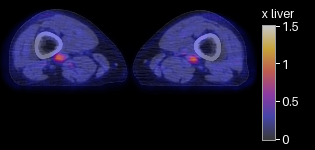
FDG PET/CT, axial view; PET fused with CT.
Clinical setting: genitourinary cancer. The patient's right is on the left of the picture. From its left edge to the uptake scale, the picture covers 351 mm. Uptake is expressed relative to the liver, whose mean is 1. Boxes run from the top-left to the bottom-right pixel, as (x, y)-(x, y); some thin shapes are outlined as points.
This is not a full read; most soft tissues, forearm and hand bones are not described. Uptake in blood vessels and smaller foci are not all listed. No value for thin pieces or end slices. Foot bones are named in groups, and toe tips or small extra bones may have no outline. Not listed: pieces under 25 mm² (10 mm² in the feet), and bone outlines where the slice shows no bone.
Thigh level.
| Structure | Location | Uptake |
|---|---|---|
| left femur | (194, 33)-(220, 60) | about 0.1 x liver |
| right femur | (34, 31)-(62, 58) | about 0.1 x liver |